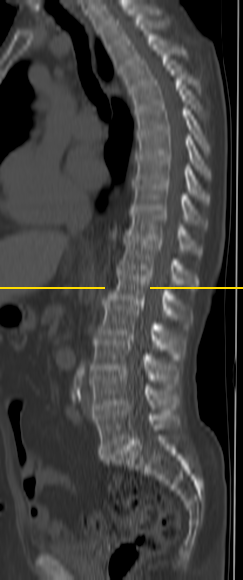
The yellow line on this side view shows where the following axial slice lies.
The line runs through the body of L1.
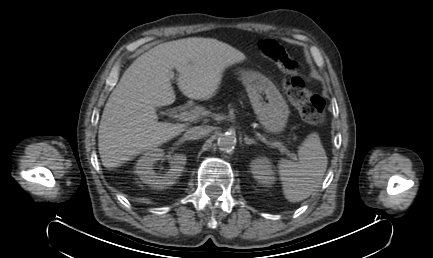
CT, axial slice, soft-tissue window.
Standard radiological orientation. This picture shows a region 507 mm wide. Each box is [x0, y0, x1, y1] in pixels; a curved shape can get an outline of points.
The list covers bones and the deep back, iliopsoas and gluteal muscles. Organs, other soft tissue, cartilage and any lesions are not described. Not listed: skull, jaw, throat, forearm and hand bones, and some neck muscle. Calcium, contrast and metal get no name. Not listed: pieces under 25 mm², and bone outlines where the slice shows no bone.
Structures:
- Part of T12: [208, 217, 216, 227] and [201, 202, 205, 207] and [221, 204, 224, 209]
- L1 vertebra: [181, 159, 241, 212]
- Left 8th rib: [332, 99, 337, 116]
- Left 9th rib: [335, 134, 340, 147]
- Left 10th rib: [323, 172, 332, 188]
- Left 11th rib: [294, 206, 306, 217]
- Left 12th rib: [261, 214, 279, 219]
- Right 9th rib: [91, 110, 97, 124]
- Right 10th rib: [91, 153, 98, 170]
- Right 11th rib: [117, 196, 129, 207]
- Right 12th rib: [150, 208, 168, 213]
- Left humerus: [387, 175, 412, 194]
- Right humerus: [22, 166, 54, 186]
- Left deep back muscles: [220, 210, 273, 237]
- Right deep back muscles: [145, 209, 204, 233]